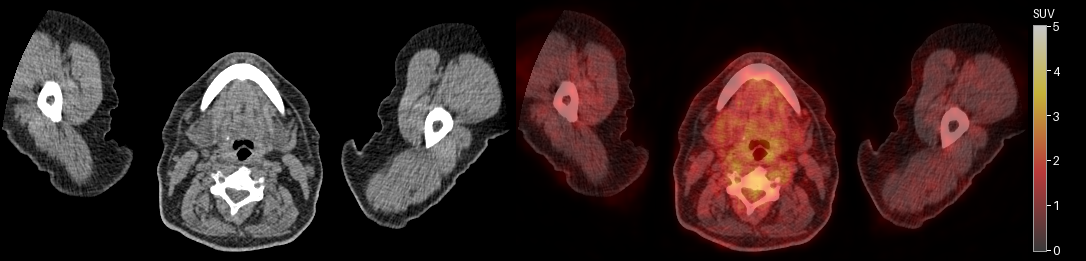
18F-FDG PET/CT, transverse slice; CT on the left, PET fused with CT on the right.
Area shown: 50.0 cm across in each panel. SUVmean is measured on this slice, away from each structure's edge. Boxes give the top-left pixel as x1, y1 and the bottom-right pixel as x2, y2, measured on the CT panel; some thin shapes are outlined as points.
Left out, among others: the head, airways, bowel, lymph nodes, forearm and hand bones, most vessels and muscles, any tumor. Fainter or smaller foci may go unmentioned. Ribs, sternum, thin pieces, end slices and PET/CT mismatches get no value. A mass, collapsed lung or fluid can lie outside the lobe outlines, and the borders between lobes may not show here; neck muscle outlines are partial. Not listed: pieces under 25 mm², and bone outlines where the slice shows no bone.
Level of the middle cervical spine.
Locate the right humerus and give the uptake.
At x1=38 y1=81 x2=62 y2=121; SUVmean 1.2.
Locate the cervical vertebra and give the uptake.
At x1=211 y1=167 x2=263 y2=214; SUVmean 2.7.
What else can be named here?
Left humerus: x1=424 y1=107 x2=452 y2=147; SUVmean 0.9